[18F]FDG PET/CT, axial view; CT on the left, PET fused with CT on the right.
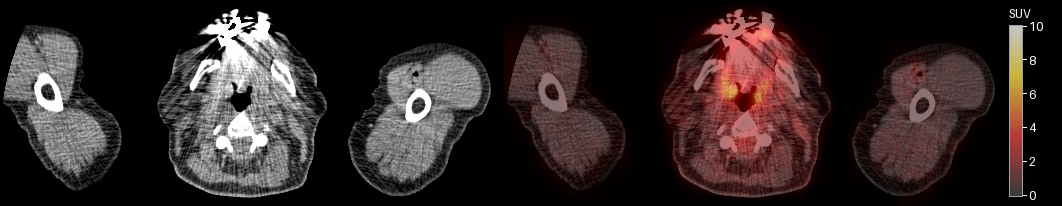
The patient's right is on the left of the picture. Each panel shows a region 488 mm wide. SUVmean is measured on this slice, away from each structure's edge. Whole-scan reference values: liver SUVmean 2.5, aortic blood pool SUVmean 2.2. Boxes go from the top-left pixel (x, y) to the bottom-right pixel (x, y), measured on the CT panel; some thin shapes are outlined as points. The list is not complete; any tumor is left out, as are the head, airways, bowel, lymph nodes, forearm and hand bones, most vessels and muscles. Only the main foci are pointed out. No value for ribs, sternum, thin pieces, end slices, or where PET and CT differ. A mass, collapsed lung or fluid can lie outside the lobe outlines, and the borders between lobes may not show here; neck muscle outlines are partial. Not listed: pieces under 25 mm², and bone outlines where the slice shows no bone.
Level of the upper cervical spine.
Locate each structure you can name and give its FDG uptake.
Left humerus (406, 88) to (430, 121): SUVmean 0.6. Right humerus, (34, 72) to (62, 111), SUVmean 0.7. Cervical vertebrae (parts of two levels): (231, 115) to (250, 130) and (228, 126) to (267, 151) and (217, 137) to (231, 151).
A focus of increased uptake lies at the level of the upper neck, right of the midline, in front of the spine, at (215, 68) to (242, 103); peak SUV 6.1 in this picture. Focal uptake at the level of the upper neck, left of the midline, in front of the spine, at (247, 77) to (268, 108): peak SUV 5.5 in this picture. Focal uptake at the level of the upper neck, over 4 cm in front of the spine, at (245, 28) to (266, 41): peak SUV 4.8 in this picture.